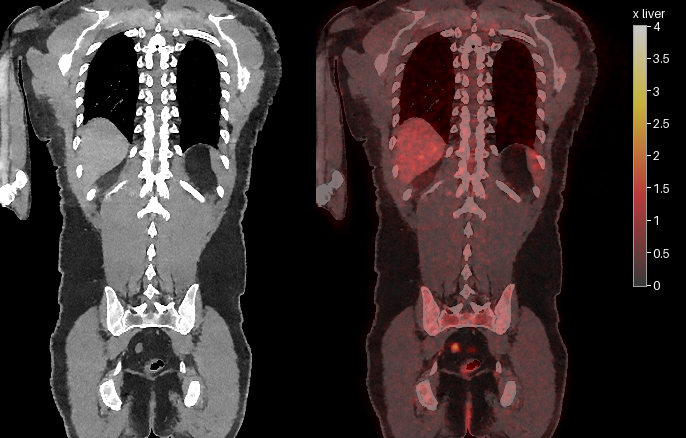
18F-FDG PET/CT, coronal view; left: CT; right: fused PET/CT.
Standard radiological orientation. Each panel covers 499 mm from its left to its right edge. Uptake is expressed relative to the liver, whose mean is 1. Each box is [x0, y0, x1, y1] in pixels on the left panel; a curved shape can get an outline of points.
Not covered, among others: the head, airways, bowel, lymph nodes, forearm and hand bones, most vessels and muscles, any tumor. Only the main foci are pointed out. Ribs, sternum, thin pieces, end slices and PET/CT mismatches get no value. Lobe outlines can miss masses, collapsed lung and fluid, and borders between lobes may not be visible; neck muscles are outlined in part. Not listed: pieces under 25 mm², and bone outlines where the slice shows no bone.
The plane lies in the back part of the trunk.
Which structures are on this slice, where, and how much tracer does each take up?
Outlined structures:
- Liver: [79, 118, 127, 184]; here 1.1 times the whole liver's mean
- Left lower lobe: [175, 44, 221, 149]; mean uptake 0.3 times the liver's
- Right lower lobe: [83, 46, 137, 140]; mean uptake 0.4 times the liver's
- Left upper lobe: outline 194,39 202,40 205,43 209,44 209,47 214,54 198,43 187,43 188,40
- Right upper lobe: [91, 33, 132, 60]; mean uptake 0.3 times the liver's
- Spleen: [210, 149, 219, 170]
- Left deep back muscles: [155, 181, 207, 293] and [161, 8, 180, 40]; mean uptake 0.3 times the liver's
- Right deep back muscles: [101, 194, 148, 302] and [136, 8, 154, 35] and [129, 184, 135, 192]; mean uptake 0.3 times the liver's
- Left gluteus maximus: [181, 308, 235, 437]; mean uptake 0.3 times the liver's
- Right gluteus maximus: [68, 308, 125, 437]; mean uptake 0.3 times the liver's
- Left gluteus medius: [196, 294, 204, 321]
- Right gluteus medius: [98, 297, 105, 319]
- Left ilium: [179, 284, 197, 333]; mean uptake 0.8 times the liver's
- Left ischium: [184, 380, 199, 406]; mean uptake 0.6 times the liver's
- Left hip bone: [180, 362, 185, 372]
- Right ilium: [105, 285, 122, 334]; mean uptake 0.9 times the liver's
- Right ischium: [99, 367, 120, 409]; mean uptake 0.8 times the liver's
- Sacrum: [121, 302, 179, 331]; mean uptake 0.9 times the liver's
- Right humerus: [11, 169, 25, 193]; mean uptake 0.2 times the liver's
- Left scapula: outline 210,14 212,14 213,15 217,15 218,16 226,16 229,14 231,14 232,15 232,17 222,17 219,20 219,25 220,26 220,28 221,30 223,31 223,32 227,36 229,36 229,37 234,41 234,43 235,44 235,49 237,50 237,58 238,59 238,62 241,66 245,66 245,67 249,71 249,77 248,78 247,83 245,85 245,87 242,89 238,87 238,60 236,59 236,56 234,54 234,51 233,50 233,46 232,44 229,42 229,40 228,39 225,39 223,37 222,37 222,35 219,29 217,27 217,25 215,24 213,20 211,20 210,19; mean uptake 0.6 times the liver's
- Right scapula: outline 97,10 107,10 107,13 81,36 78,41 78,47 71,54 69,67 63,73 58,65 58,59 63,53 68,53 74,47 77,36 83,29 95,22 98,17; mean uptake 0.5 times the liver's
- Vertebrae (parts of 16 levels): [155, 11, 159, 17] and [155, 21, 160, 29] and [138, 26, 144, 35] and [172, 28, 178, 35] and [147, 33, 165, 44] and [142, 44, 154, 57] and [158, 44, 173, 57] and [145, 55, 151, 67] and [160, 55, 167, 68] and [161, 74, 167, 84] and [146, 75, 151, 84] and [161, 90, 167, 102] and [145, 91, 151, 102] and [144, 106, 153, 125] and [161, 106, 169, 120] and [160, 123, 167, 143] and [144, 124, 153, 139] and [140, 140, 151, 158] and [159, 141, 171, 162] and [138, 160, 171, 193] and [140, 183, 145, 197] and [163, 183, 168, 197] and [141, 196, 165, 215] and [166, 209, 168, 219] and [136, 210, 139, 217] and [147, 222, 155, 234] and [147, 243, 154, 258] and [145, 264, 154, 278] and [143, 284, 159, 297]; mean uptake 0.6 times the liver's
- Right ribs: [107, 23, 117, 28] and [126, 29, 137, 37] and [135, 43, 140, 50] and [86, 44, 98, 55] and [137, 58, 143, 67] and [79, 64, 87, 74] and [139, 73, 144, 82] and [76, 83, 82, 92] and [138, 90, 144, 98] and [76, 98, 81, 108] and [136, 108, 142, 115] and [76, 114, 81, 125] and [135, 125, 140, 132] and [73, 138, 79, 149] and [130, 148, 135, 157] and [76, 166, 81, 178] and [106, 181, 125, 197] and [87, 190, 93, 199]
- Left ribs: outline 183,30 198,30 200,33 208,34 215,38 219,45 214,43 212,40 203,37 196,37 195,35 183,33 and [174, 43, 183, 49] and [216, 54, 227, 65] and [169, 56, 176, 65] and [221, 73, 229, 83] and [169, 73, 174, 82] and [222, 90, 229, 102] and [168, 90, 174, 99] and [170, 106, 178, 115] and [221, 110, 227, 120] and [169, 125, 176, 132] and [220, 130, 229, 143] and [174, 145, 181, 155] and [221, 156, 228, 169] and outline 179,180 192,186 197,193 203,196 203,202 200,202 194,195 183,188 179,184 and [217, 185, 222, 197]